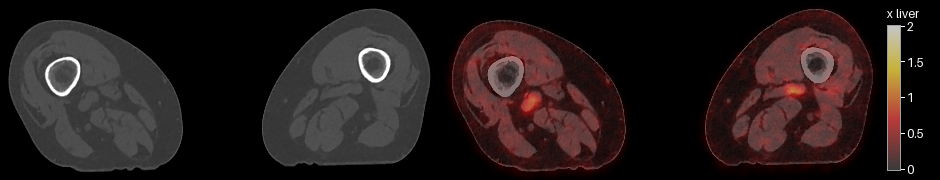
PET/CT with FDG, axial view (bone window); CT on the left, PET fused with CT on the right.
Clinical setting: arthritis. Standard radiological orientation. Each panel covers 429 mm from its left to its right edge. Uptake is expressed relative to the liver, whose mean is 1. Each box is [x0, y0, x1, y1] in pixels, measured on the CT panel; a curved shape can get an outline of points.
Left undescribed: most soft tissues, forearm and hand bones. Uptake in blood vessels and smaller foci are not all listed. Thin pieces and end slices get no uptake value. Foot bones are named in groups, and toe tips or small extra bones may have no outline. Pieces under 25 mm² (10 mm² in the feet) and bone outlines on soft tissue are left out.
Thigh level.
| Structure | Location | Uptake |
|---|---|---|
| left femur | [358, 47, 391, 82] | about 0.1 x liver |
| right femur | [45, 56, 80, 96] | about 0.1 x liver |